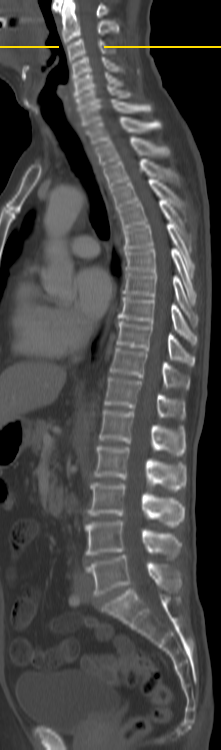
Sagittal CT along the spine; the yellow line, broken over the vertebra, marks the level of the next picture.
Level: C3.
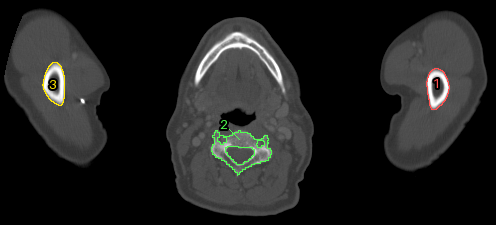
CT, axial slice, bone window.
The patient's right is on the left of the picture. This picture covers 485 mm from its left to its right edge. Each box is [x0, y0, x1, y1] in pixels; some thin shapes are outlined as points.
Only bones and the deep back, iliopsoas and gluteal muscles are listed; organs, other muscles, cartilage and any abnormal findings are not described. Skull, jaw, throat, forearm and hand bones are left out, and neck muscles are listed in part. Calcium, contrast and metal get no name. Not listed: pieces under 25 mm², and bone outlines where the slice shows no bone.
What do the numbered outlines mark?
1: left humerus
2: C3 vertebra
3: right humerus